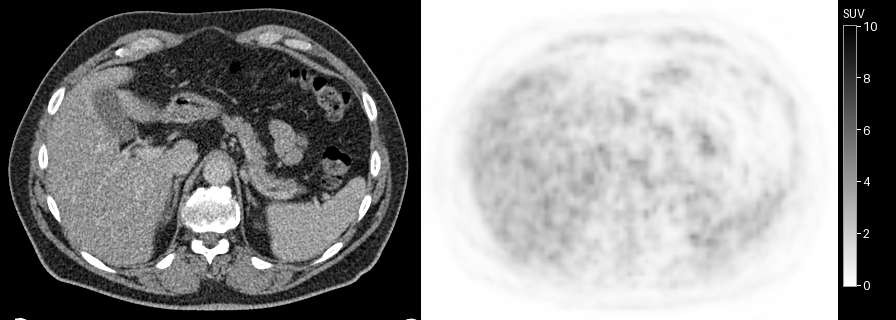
PET/CT with FDG, axial slice; CT on the left, PET in inverted gray scale on the right.
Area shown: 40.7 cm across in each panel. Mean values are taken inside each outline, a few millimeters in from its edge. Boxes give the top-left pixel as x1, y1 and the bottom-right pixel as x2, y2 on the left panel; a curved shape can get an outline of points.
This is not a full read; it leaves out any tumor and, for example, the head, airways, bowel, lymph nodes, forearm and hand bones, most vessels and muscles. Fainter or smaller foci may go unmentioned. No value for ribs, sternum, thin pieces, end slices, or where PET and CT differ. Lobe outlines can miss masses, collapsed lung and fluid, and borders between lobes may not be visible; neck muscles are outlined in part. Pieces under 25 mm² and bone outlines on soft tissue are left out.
Abdominal level.
Left adrenal gland: x1=245 y1=187 x2=255 y2=204. Right adrenal gland at x1=169 y1=176 x2=183 y2=204. The gallbladder is at x1=93 y1=87 x2=137 y2=137, SUVmean about 1.9, below the liver. The left kidney is at x1=253 y1=222 x2=261 y2=227. The right kidney is at x1=165 y1=211 x2=171 y2=221. Liver x1=47 y1=67 x2=195 y2=266 and x1=118 y1=90 x2=155 y2=120: SUVmean about 2.4. Pancreas, outline 224,115 230,118 240,116 257,133 258,140 266,148 264,169 267,173 276,178 294,179 305,190 289,194 274,187 267,189 250,180 244,147 238,136 221,123, SUVmean about 2.0, below the liver. Spleen, x1=267 y1=178 x2=365 y2=261, SUVmean about 2.0, below the liver. Stomach x1=165 y1=93 x2=220 y2=121: SUVmean about 1.8, below the liver. Aorta x1=202 y1=158 x2=231 y2=184: SUVmean about 2.6, similar to the liver. The inferior vena cava is at x1=170 y1=153 x2=197 y2=174, SUVmean about 2.3, similar to the liver. The portal and splenic vein is at x1=135 y1=145 x2=164 y2=160 and x1=253 y1=182 x2=291 y2=198 and x1=122 y1=150 x2=129 y2=157, SUVmean about 2.2, similar to the liver. The left deep back muscles are at x1=215 y1=253 x2=278 y2=291, SUVmean about 0.8. The right deep back muscles are at x1=145 y1=255 x2=204 y2=291, SUVmean about 0.8. Vertebrae (parts of two levels): x1=187 y1=187 x2=229 y2=205 and x1=191 y1=220 x2=238 y2=232 and x1=220 y1=240 x2=227 y2=246 and x1=193 y1=244 x2=227 y2=262. Right ribs: x1=48 y1=87 x2=64 y2=112 and x1=39 y1=145 x2=46 y2=166 and x1=47 y1=196 x2=58 y2=220 and x1=81 y1=252 x2=112 y2=271 and x1=156 y1=254 x2=174 y2=267. The left ribs are at x1=362 y1=91 x2=375 y2=118 and x1=372 y1=151 x2=378 y2=174 and x1=359 y1=195 x2=371 y2=218 and x1=316 y1=242 x2=341 y2=261 and x1=251 y1=258 x2=271 y2=267.